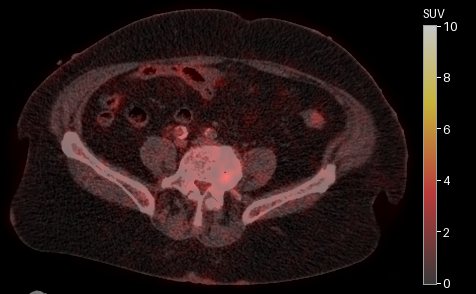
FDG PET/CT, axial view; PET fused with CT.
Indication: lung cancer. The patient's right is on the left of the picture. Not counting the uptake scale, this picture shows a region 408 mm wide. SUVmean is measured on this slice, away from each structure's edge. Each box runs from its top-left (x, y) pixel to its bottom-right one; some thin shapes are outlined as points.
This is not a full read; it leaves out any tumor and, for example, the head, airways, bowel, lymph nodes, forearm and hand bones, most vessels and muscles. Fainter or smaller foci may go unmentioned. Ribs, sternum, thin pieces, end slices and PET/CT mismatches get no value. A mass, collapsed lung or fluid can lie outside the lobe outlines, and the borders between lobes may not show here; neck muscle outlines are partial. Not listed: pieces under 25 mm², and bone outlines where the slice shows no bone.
Level of the iliac crests.
The left common iliac artery is at (203, 128) to (216, 139). Right iliac artery: (173, 125) to (187, 138). Left common iliac vein at (194, 137) to (215, 144). Right common iliac vein at (174, 139) to (186, 147). The left deep back muscles are at (203, 209) to (239, 245), SUVmean 0.7. The right deep back muscles are at (157, 196) to (192, 236), SUVmean 0.9. Left gluteus medius (265, 194) to (321, 218): SUVmean 0.8. Right gluteus medius, outline (68, 160) (87, 166) (97, 176) (118, 186) (132, 200) (133, 207) (123, 207) (83, 187) (66, 168), SUVmean 0.8. Left psoas, (243, 148) to (273, 185), SUVmean 1.0. Right psoas, (142, 137) to (176, 171), SUVmean 1.0. Left ilium, outline (327, 163) (335, 166) (335, 179) (326, 190) (311, 191) (290, 199) (243, 224) (243, 211) (251, 203) (296, 188) (312, 179), SUVmean 1.3. Right ilium, outline (66, 131) (75, 131) (82, 145) (103, 165) (141, 183) (152, 196) (153, 215) (140, 210) (118, 184) (99, 175) (85, 162) (66, 155) (62, 150), SUVmean 1.3. Vertebrae (parts of two levels), (162, 146) to (233, 222) and (233, 191) to (241, 199) and (188, 192) to (195, 198) and (207, 199) to (218, 208), SUVmean 1.7.